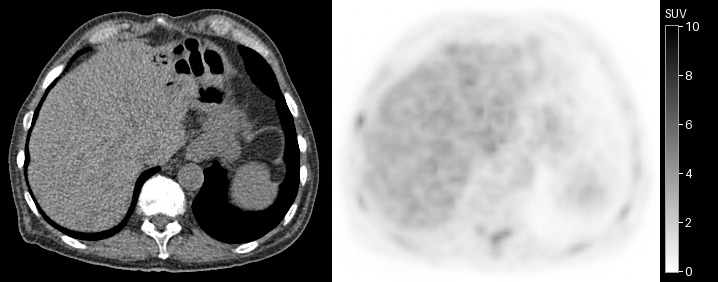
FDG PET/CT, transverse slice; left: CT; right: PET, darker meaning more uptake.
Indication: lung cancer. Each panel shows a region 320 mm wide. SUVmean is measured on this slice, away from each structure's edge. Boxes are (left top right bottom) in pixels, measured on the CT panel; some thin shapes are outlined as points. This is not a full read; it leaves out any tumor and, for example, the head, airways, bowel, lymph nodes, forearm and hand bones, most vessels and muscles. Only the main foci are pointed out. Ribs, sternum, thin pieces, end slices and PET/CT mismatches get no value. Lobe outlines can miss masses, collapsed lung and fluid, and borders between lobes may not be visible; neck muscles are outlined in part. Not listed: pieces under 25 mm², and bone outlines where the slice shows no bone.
Level of the lung bases and upper abdomen.
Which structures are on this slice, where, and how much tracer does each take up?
[{"structure": "liver", "location": "(28 40 197 232)", "uptake": "mean SUV 2.7"}, {"structure": "lower lobe of the left lung", "location": "outline 280,97 284,97 290,111 298,143 296,195 278,224 264,235 239,242 215,238 200,226 192,210 192,202 202,189 208,168 217,168 224,174 221,199 231,210 259,214 270,210 279,201 289,170 286,159 288,139 277,105", "uptake": "mean SUV 0.4, well below the liver"}, {"structure": "lower lobe of the right lung", "location": "outline 46,219 63,230 80,234 105,233 123,222 124,224 116,232 104,238 85,239 68,235 and (129 168 156 212) and (25 153 27 165)"}, {"structure": "upper lobe of the left lung", "location": "(240 46 282 98)", "uptake": "mean SUV 0.3, well below the liver"}, {"structure": "spleen", "location": "(232 163 276 209)", "uptake": "mean SUV 1.8, below the liver"}, {"structure": "stomach with its contents", "location": "(194 79 241 164)", "uptake": "mean SUV 1.9, below the liver"}, {"structure": "aorta", "location": "(177 163 204 189)", "uptake": "mean SUV 1.9, below the liver"}, {"structure": "IVC", "location": "(143 148 154 159)"}, {"structure": "left paraspinal muscles", "location": "(168 236 222 259)", "uptake": "mean SUV 1.0"}, {"structure": "right paraspinal muscles", "location": "(105 234 156 256)", "uptake": "mean SUV 0.9"}, {"structure": "vertebrae (parts of two levels)", "location": "(140 176 184 216) and (142 219 153 227) and (168 220 179 229) and outline 143,228 150,228 158,234 164,233 169,228 177,228 177,232 169,236 165,242 165,250 167,251 165,258 158,256 160,247 157,240 146,233"}, {"structure": "right ribs", "location": "(43 65 62 87) and (25 111 33 127) and (17 151 24 165) and (25 191 37 215) and (61 236 84 247)"}, {"structure": "left ribs", "location": "(285 93 296 115) and (297 136 305 150) and (300 166 305 182) and (285 203 296 224) and (235 242 258 252)"}]